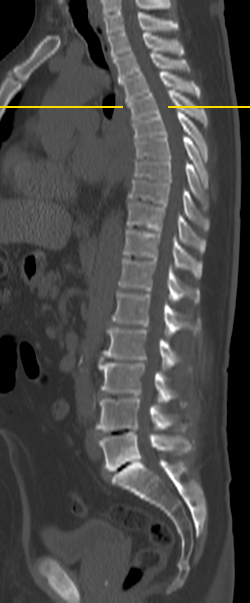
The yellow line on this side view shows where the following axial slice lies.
The line runs through the body of T5.
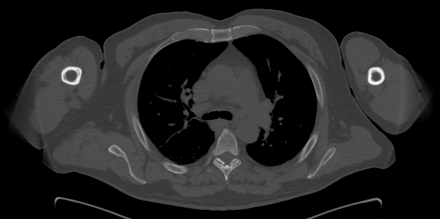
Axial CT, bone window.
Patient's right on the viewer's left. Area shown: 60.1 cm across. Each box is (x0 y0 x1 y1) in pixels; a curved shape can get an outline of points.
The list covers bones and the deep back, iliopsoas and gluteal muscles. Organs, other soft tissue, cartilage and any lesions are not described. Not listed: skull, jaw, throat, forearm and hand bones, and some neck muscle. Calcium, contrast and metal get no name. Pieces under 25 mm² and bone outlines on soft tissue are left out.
T5 vertebra: (216 129 237 154) and outline 214,160 218,163 222,163 223,165 230,165 236,160 240,163 228,172 226,180 224,173 214,164. Part of T6 at (216 158 223 163). Sternum: (209 28 233 41). Left humerus: (367 67 384 85). Right humerus at (61 66 81 85). Left scapula at outline 332,147 335,151 331,157 311,177 308,177 308,175 317,168 326,152. Right scapula: outline 113,144 124,152 131,171 136,177 143,180 143,183 130,174 128,164 123,157 109,151 109,147. Left deep back muscles: (231 167 258 184). The right deep back muscles are at (194 169 222 184). Right ribs at (147 34 176 62) and outline 133,116 141,127 149,150 144,146 137,135 133,124 and (208 154 213 161) and (164 163 187 173). Left ribs: outline 307,65 315,73 319,85 321,86 323,99 322,107 318,101 and outline 315,133 317,136 312,148 301,161 297,162 306,143.